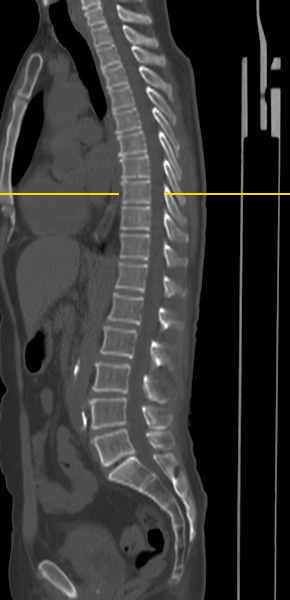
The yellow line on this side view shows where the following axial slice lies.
The slice is at T9.
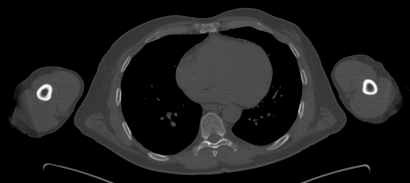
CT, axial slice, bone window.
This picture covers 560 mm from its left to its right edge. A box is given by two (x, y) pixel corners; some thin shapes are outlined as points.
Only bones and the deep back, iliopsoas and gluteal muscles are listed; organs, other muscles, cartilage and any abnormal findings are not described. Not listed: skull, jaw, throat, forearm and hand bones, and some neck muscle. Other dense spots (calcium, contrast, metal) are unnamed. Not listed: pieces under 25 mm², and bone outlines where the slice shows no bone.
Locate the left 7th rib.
At (301, 69)-(306, 84).
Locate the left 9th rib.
At (267, 134)-(288, 149).
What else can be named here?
Part of T8: (213, 150)-(216, 155)
Left deep back muscles: (219, 147)-(253, 161)
Right 5th rib: (145, 32)-(158, 42)
Right 6th rib: (121, 56)-(130, 72)
Sternum: (197, 23)-(217, 32)
Left 5th rib: (257, 23)-(271, 32)
Right 9th rib: (148, 153)-(168, 160)
Right deep back muscles: (182, 149)-(212, 165)
Left humerus: (362, 79)-(377, 95)
Left 8th rib: (299, 101)-(303, 118)
Right 7th rib: (117, 88)-(120, 104)
T9 vertebra: outline (208, 113) (220, 117) (225, 132) (223, 135) (212, 132) (205, 140) (216, 143) (225, 138) (236, 145) (235, 150) (231, 146) (222, 144) (216, 147) (204, 146) (198, 150) (197, 154) (194, 154) (193, 148) (204, 140) (201, 134) (201, 121)
Left 6th rib: (289, 43)-(299, 56)
Right 8th rib: (122, 122)-(131, 140)
Right humerus: (36, 83)-(52, 100)